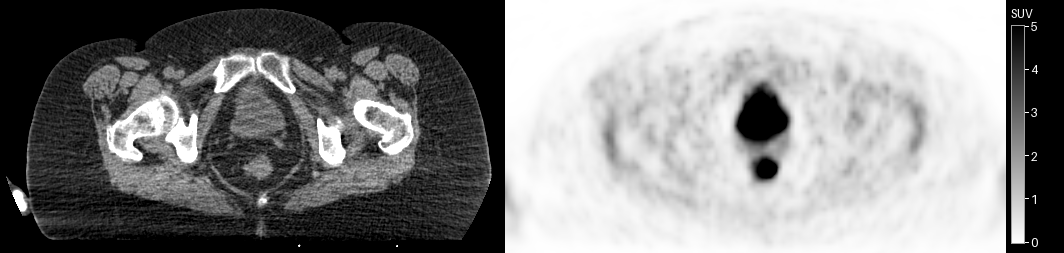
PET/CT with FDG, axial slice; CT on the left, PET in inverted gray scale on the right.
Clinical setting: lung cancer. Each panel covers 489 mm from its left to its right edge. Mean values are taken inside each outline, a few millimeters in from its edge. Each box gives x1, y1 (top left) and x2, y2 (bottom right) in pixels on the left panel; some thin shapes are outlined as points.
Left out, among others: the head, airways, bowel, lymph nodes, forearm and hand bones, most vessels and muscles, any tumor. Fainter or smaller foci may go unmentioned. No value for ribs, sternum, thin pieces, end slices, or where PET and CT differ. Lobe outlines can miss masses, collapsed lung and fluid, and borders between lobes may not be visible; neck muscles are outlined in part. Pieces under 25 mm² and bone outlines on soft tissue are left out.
Pelvis.
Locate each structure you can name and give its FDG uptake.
Anatomy and uptake:
- Urinary bladder: x1=231 y1=80 x2=283 y2=136; peak over SUV 5, where the scale ends
- Right femoral artery: x1=164 y1=66 x2=173 y2=76
- Left femoral vein: x1=328 y1=70 x2=333 y2=75
- Right femoral vein: x1=174 y1=70 x2=183 y2=76
- Left gluteus maximus: x1=287 y1=156 x2=409 y2=210; SUVmean about 0.8
- Right gluteus maximus: x1=108 y1=162 x2=235 y2=213; SUVmean about 0.9
- Left iliopsoas: x1=351 y1=76 x2=377 y2=95; SUVmean about 1.4
- Right iliopsoas: x1=133 y1=76 x2=161 y2=96; SUVmean about 0.9
- Left pubic bone: x1=257 y1=53 x2=295 y2=93; SUVmean about 1.3
- Left ischium: x1=317 y1=119 x2=344 y2=165; SUVmean about 0.5
- Right pubic bone: x1=213 y1=54 x2=253 y2=92; SUVmean about 1.5
- Right acetabulum and ischium: x1=167 y1=114 x2=196 y2=162; SUVmean about 0.7
- Coccyx or lowest sacrum: x1=257 y1=194 x2=266 y2=204
- Left femur: x1=354 y1=99 x2=413 y2=153; SUVmean about 0.7
- Right femur: x1=107 y1=95 x2=178 y2=160; SUVmean about 0.8
There is increased uptake at x1=251 y1=158 x2=271 y2=178 (peak over SUV 5, where the scale ends).